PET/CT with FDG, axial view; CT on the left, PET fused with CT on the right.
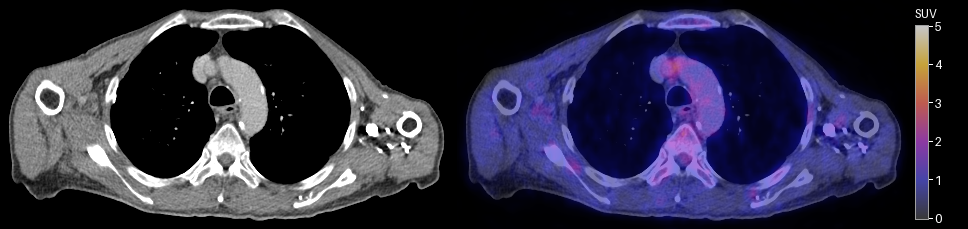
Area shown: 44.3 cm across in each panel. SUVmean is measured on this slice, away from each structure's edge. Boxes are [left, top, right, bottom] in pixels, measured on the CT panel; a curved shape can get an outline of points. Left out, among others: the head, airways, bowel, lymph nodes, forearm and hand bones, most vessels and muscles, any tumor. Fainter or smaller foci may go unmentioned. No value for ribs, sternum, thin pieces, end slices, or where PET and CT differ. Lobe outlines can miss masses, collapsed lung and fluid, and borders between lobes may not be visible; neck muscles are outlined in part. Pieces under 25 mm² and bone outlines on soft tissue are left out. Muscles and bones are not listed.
Chest.
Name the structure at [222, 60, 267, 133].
Aorta, SUVmean 1.3.
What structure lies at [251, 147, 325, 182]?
Left lower lobe, SUVmean 0.5.
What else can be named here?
Left upper lobe: [223, 26, 348, 159]; SUVmean 0.4
Right upper lobe: [111, 26, 216, 177]; SUVmean 0.4